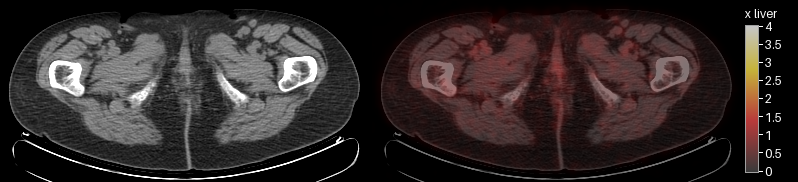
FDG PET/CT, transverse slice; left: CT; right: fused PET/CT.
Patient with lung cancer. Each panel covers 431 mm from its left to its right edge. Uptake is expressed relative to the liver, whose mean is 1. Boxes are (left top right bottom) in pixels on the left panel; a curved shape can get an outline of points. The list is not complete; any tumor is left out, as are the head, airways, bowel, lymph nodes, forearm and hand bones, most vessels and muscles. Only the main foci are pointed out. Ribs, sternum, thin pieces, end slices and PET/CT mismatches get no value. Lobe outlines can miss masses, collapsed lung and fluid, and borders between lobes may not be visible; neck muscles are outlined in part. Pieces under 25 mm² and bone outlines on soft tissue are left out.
Pelvic level.
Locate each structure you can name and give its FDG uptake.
[{"structure": "left gluteus maximus", "location": "(218 95 302 143)", "uptake": "mean uptake 0.3 times the liver's"}, {"structure": "right gluteus maximus", "location": "(71 99 158 142)", "uptake": "mean uptake 0.3 times the liver's"}, {"structure": "left iliopsoas", "location": "(279 59 282 63)"}, {"structure": "left inferior pubic (ischiopubic) ramus and ischium", "location": "outline 219,75 242,94 245,97 245,101 237,104 231,99 220,83"}, {"structure": "right ischium", "location": "(131 83 152 104)"}, {"structure": "left femur", "location": "(279 56 316 90)", "uptake": "mean uptake 0.3 times the liver's"}, {"structure": "right femur", "location": "(49 60 83 95)", "uptake": "mean uptake 0.4 times the liver's"}]